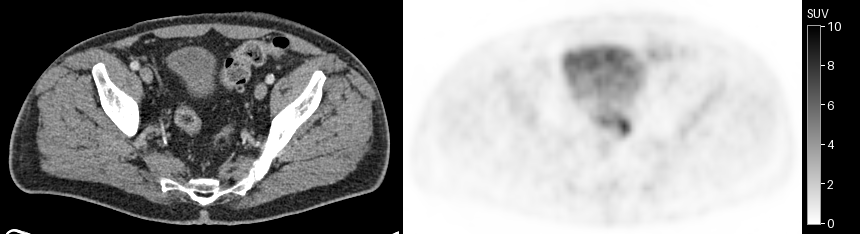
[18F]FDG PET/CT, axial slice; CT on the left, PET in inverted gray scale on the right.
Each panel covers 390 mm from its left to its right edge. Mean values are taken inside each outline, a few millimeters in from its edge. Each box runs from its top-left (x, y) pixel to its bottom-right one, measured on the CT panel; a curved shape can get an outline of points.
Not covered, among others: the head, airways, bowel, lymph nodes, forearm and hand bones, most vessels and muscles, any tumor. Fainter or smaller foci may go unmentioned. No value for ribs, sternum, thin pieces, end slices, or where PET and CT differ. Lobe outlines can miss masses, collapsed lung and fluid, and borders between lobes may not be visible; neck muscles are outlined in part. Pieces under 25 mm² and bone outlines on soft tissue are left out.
Pelvic level.
On this slice:
- Urinary bladder: (168, 49) to (214, 77); peak SUV 6.6 in this picture
- Left iliac artery: (266, 74) to (274, 84)
- Right iliac artery: (131, 60) to (139, 70)
- Left iliac vein: (254, 82) to (267, 99)
- Right iliac vein: (140, 66) to (151, 82)
- Left gluteus maximus: (249, 151) to (357, 202); SUVmean 0.6
- Right gluteus maximus: (41, 132) to (162, 199); SUVmean 0.6
- Left gluteus medius: (286, 91) to (368, 157); SUVmean 0.9
- Right gluteus medius: (40, 86) to (99, 145); SUVmean 0.9
- Left gluteus minimus: outline (335, 78) (345, 85) (339, 102) (327, 116) (307, 130) (298, 130) (322, 104) (326, 85); SUVmean 0.9
- Right gluteus minimus: outline (74, 77) (87, 80) (94, 102) (110, 118) (117, 131) (97, 124) (78, 107) (71, 88); SUVmean 0.9
- Left iliopsoas: (271, 55) to (332, 110); SUVmean 0.7
- Right iliopsoas: (81, 51) to (139, 96); SUVmean 0.8
- Left ilium: outline (317, 71) (325, 77) (316, 108) (271, 158) (265, 173) (259, 179) (255, 178) (255, 165) (265, 153) (272, 120) (302, 94); SUVmean 1.6
- Right ilium: (92, 63) to (137, 136); SUVmean 1.5
- Sacrum: outline (252, 168) (254, 181) (244, 194) (228, 191) (207, 204) (192, 199) (187, 191) (179, 188) (165, 191) (161, 188) (161, 179) (181, 186) (191, 180) (211, 179) (225, 191) (242, 182); SUVmean 1.3
On PET there is increased uptake at (162, 48) to (232, 88), in or next to the urinary bladder (peak SUV 6.6 in this picture).
There is also increased uptake at (198, 116) to (226, 134) (peak SUV 7.7 in this picture), outside the named organs.